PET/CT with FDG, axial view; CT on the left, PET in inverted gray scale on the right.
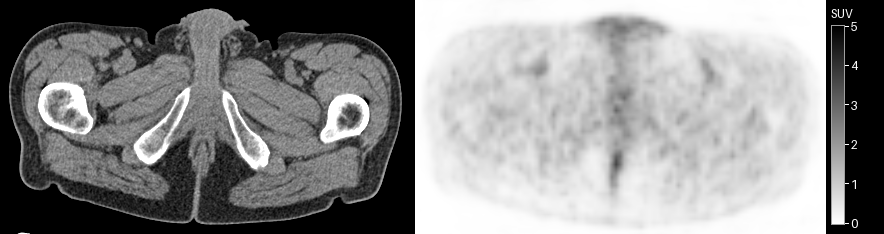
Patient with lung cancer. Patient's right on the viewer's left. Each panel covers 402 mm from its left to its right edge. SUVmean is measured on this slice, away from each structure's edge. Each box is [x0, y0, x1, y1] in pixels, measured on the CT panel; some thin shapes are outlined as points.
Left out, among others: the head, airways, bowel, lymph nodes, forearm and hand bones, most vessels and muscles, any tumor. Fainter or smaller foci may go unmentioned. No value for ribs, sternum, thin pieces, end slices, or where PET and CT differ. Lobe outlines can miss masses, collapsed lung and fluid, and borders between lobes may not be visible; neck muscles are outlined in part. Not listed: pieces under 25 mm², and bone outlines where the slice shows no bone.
The slice passes through the pelvis.
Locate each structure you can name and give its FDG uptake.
Structures:
- Left gluteus maximus: [232, 150, 359, 206]; SUVmean about 0.8
- Right gluteus maximus: [41, 134, 166, 198]; SUVmean about 0.7
- Left inferior pubic (ischiopubic) ramus and ischium: outline 223,90 233,97 249,130 268,148 265,166 255,169 241,156 221,101; SUVmean about 1.4
- Right inferior pubic (ischiopubic) ramus and ischium: outline 186,88 189,88 188,102 169,137 168,146 156,161 144,162 138,158 133,145 169,113 178,94; SUVmean about 1.2
- Left femur: [321, 93, 369, 143]; SUVmean about 1.0
- Right femur: [38, 82, 92, 133]; SUVmean about 0.9